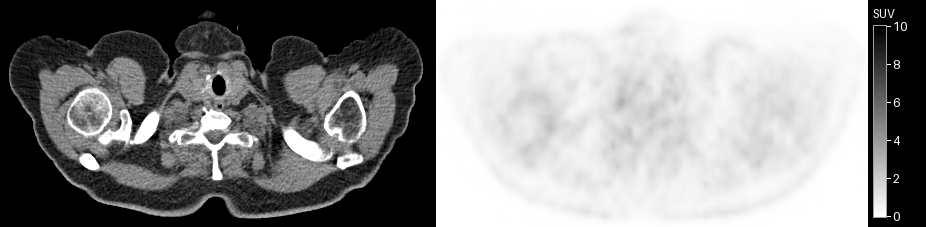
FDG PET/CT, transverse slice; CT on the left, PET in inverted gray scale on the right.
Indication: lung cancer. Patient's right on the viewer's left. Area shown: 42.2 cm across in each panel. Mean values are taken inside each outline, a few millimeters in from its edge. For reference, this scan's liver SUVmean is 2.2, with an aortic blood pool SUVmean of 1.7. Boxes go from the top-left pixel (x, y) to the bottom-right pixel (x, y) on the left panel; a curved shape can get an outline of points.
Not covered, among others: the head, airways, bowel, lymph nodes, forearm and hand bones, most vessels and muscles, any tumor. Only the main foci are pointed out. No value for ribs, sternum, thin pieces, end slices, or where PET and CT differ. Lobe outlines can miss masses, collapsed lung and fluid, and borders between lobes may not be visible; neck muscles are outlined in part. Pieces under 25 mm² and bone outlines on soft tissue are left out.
Lower neck.
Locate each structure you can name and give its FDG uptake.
Left lobe of the thyroid: (229, 82) to (241, 101). Right lobe of the thyroid at (201, 91) to (207, 99). Left paraspinal muscles (part), (220, 147) to (246, 173), mean SUV 1.2. Right paraspinal muscles (part) (179, 147) to (207, 172): mean SUV 1.3. Left clavicle, (282, 127) to (331, 159), mean SUV 1.4. The right clavicle is at (132, 110) to (159, 142), mean SUV 1.0. Left humerus (324, 91) to (366, 146): mean SUV 1.2. Right humerus (67, 88) to (111, 136): mean SUV 1.3. The left scapula is at (337, 151) to (361, 169). Right scapula, (94, 111) to (132, 145) and (80, 154) to (98, 170), mean SUV 1.4. The vertebrae (parts of two levels) are at (200, 108) to (230, 129) and outline (202, 127) (206, 130) (201, 133) (211, 145) (219, 144) (228, 134) (242, 131) (252, 139) (250, 146) (225, 141) (216, 150) (216, 167) (221, 178) (213, 178) (213, 150) (204, 141) (187, 144) (177, 141) (180, 134) (188, 131) (199, 133), mean SUV 1.9. Right rib at (169, 124) to (195, 141).